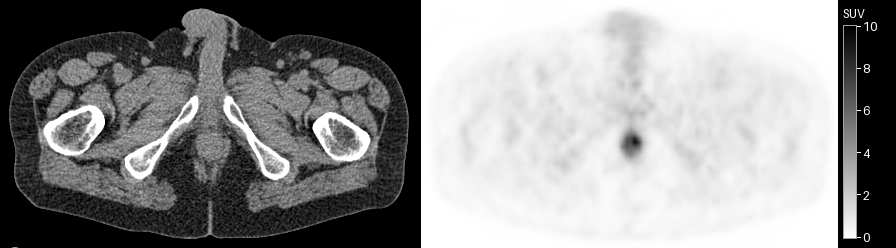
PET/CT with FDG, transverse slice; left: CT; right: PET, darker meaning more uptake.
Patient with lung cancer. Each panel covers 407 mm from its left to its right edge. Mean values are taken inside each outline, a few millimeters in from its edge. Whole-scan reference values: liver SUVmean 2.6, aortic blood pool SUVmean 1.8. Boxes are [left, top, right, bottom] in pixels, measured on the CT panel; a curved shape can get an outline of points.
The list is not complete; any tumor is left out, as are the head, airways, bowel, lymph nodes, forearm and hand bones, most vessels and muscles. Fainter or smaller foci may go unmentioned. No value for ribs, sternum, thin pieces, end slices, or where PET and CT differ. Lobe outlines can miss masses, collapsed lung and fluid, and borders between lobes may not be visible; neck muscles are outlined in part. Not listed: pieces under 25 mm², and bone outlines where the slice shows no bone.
Pelvis.
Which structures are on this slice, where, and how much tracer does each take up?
Left gluteus maximus [249, 166, 371, 209]: SUVmean 0.7. Right gluteus maximus, [42, 156, 174, 208], SUVmean 0.6. Left iliopsoas [315, 93, 334, 112]: SUVmean 1.2. The right iliopsoas is at [84, 84, 108, 105], SUVmean 1.1. Left inferior pubic (ischiopubic) ramus and ischium outline 222,96 231,96 252,134 288,161 288,172 283,177 270,178 262,172 249,142 222,108: SUVmean 1.4. Right inferior pubic (ischiopubic) ramus and ischium, outline 193,96 198,99 194,115 169,136 151,172 136,178 125,166 125,156 165,135, SUVmean 1.4. Left femur, [312, 112, 370, 161], SUVmean 0.8. Right femur, [44, 105, 104, 155], SUVmean 0.8.
Further areas of uptake in the abdomen or pelvis: [200, 130, 220, 156]; peak SUV 9.4 in this picture.